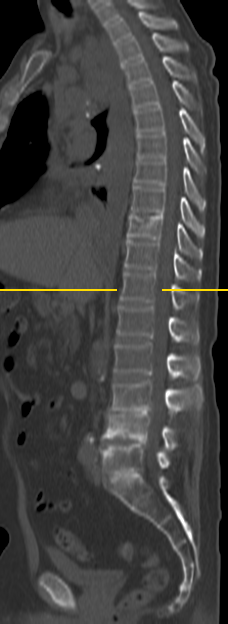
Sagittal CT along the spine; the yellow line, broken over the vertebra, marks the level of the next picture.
The slice is at T12.
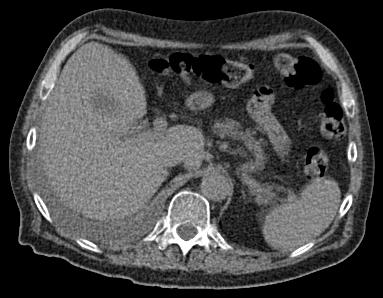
Axial CT, soft-tissue window.
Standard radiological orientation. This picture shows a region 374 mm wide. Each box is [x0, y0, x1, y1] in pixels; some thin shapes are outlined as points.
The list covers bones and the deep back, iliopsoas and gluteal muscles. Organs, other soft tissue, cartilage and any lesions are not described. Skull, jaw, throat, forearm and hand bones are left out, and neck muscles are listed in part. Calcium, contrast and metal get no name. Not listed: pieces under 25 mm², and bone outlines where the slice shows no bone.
T12 vertebra at [155, 191, 213, 254]. Left 8th rib at [344, 100, 353, 114]. Left 9th rib: [348, 143, 355, 160]. Left 10th rib: [341, 195, 352, 214]. Left 11th rib: [291, 243, 312, 256]. Left 12th rib: [209, 228, 230, 248]. Right 8th rib at [42, 81, 52, 92]. The right 9th rib is at [27, 127, 35, 148]. Right 10th rib: [34, 193, 50, 220]. Right 11th rib at [76, 238, 98, 251]. The right 12th rib is at [144, 220, 164, 240]. Left deep back muscles: [190, 249, 261, 272]. Right deep back muscles: [122, 244, 178, 268].